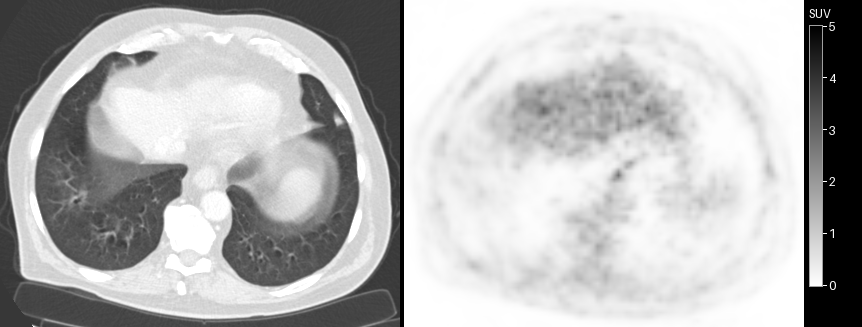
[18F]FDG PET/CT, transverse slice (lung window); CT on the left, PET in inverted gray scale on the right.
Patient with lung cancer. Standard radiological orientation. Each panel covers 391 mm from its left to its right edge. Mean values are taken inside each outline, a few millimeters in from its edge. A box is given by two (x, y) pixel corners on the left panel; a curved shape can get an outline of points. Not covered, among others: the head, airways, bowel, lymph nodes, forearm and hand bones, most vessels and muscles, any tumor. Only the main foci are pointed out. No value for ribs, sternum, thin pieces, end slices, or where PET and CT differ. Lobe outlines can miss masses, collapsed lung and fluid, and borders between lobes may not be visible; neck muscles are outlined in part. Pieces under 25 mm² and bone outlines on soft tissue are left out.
Lower chest and upper abdomen.
The liver is at (115, 81)-(211, 151), SUVmean about 1.7. Left lower lobe (222, 128)-(358, 286): SUVmean about 0.2. Right lower lobe, (35, 107)-(187, 269), SUVmean about 0.3. Right middle lobe, outline (114, 51) (123, 55) (156, 51) (156, 55) (141, 66) (134, 63) (115, 70) (108, 76) (101, 97) (87, 118) (45, 138) (46, 128) (65, 93), SUVmean about 0.3. Left upper lobe (300, 73)-(348, 131): SUVmean about 0.2. Myocardium, (231, 93)-(285, 149), SUVmean about 1.4. Right ventricle (209, 79)-(270, 114): SUVmean about 1.3. Aorta (202, 192)-(230, 220): SUVmean about 0.8. Inferior vena cava (152, 136)-(184, 158): SUVmean about 1.2. Left deep back muscles (189, 276)-(248, 301): SUVmean about 0.8. The right deep back muscles are at (125, 270)-(178, 292), SUVmean about 0.8. The vertebrae (parts of three levels) are at (171, 219)-(213, 254) and (165, 258)-(210, 274) and (199, 259)-(208, 263) and (179, 281)-(184, 294), SUVmean about 1.0. Right ribs at (63, 70)-(84, 92) and (31, 130)-(42, 158) and (31, 193)-(44, 232) and (80, 269)-(110, 280). The left ribs are at (337, 96)-(351, 123) and (357, 156)-(364, 181) and (348, 210)-(361, 241) and outline (311, 276) (318, 276) (318, 278) (299, 291) (289, 292) (284, 295) (269, 294) (304, 281).